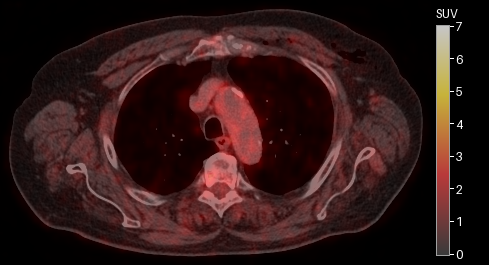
18F-FDG PET/CT, transverse slice; fused image.
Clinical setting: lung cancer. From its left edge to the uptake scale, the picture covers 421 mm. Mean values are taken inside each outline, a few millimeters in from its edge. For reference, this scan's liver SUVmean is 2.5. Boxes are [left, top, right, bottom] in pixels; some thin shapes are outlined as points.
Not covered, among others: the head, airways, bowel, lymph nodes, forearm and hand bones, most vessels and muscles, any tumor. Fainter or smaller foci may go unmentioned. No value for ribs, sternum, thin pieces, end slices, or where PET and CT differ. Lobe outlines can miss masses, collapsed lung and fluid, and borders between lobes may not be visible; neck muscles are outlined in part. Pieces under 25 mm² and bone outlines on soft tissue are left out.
The slice passes through the chest.
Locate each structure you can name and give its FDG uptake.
Structures:
Left lower lobe: [246, 166, 309, 193]; SUVmean 0.4, well below the liver
Left upper lobe: [230, 57, 332, 175]; SUVmean 0.5, well below the liver
Right upper lobe: [115, 65, 217, 193]; SUVmean 0.4, well below the liver
Aorta: [215, 88, 261, 162]; SUVmean 1.8, below the liver
Left deep back muscles: [226, 205, 268, 227]; SUVmean 1.0
Right deep back muscles: [176, 205, 215, 230]; SUVmean 1.1
Left scapula: outline 367,147 372,148 374,152 356,165 354,172 355,177 350,186 343,192 335,195 328,202 325,208 324,217 318,218 317,215 330,197 335,193 340,193 348,185 353,175 356,158 360,151
Right scapula: outline 78,163 85,166 87,181 92,190 116,204 129,218 138,221 139,225 123,225 123,215 119,209 111,202 92,193 87,185 86,176 82,172 71,173 67,170 67,166
Sternum: [189, 37, 232, 59]
Vertebrae (parts of two levels): [207, 153, 235, 162] and [206, 163, 235, 189] and [198, 191, 245, 215]; SUVmean 1.8
Right ribs: [119, 62, 155, 102] and [104, 137, 117, 169] and [195, 177, 201, 185] and [127, 188, 165, 204]
Left ribs: outline 303,59 320,66 328,74 334,85 335,93 310,69 and outline 339,142 337,156 323,181 314,192 301,198 and [238, 174, 253, 190]